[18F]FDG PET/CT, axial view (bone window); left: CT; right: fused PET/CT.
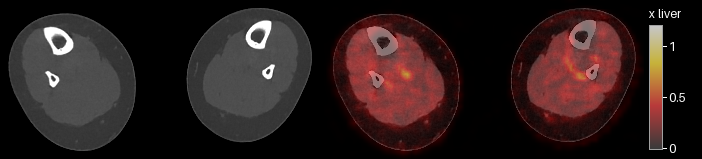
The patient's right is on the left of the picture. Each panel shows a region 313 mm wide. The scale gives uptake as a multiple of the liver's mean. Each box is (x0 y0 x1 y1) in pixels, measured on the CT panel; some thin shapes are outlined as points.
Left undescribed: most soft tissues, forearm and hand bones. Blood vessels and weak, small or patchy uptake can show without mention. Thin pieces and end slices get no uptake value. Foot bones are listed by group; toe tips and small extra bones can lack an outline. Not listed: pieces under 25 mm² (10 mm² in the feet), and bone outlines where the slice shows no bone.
The slice passes through the lower legs.
[{"structure": "left fibula", "location": "(263 63 274 78)"}, {"structure": "right fibula", "location": "(45 70 59 88)"}, {"structure": "left tibia", "location": "(246 20 273 49)", "uptake": "about 0.1 x liver"}, {"structure": "right tibia", "location": "(43 26 73 55)", "uptake": "about 0.1 x liver"}]